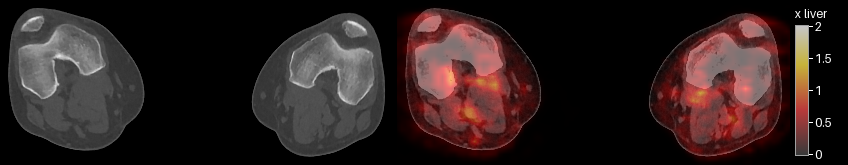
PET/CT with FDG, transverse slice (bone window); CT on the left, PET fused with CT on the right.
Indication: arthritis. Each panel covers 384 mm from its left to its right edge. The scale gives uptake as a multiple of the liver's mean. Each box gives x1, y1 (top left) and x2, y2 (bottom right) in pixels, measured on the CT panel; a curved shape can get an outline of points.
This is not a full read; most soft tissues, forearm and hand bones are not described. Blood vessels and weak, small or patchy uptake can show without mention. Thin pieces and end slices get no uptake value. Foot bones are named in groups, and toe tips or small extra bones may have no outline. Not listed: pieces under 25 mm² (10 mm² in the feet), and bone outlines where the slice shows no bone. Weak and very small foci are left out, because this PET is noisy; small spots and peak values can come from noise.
At or near the knees.
Structures:
Left femur: x1=289 y1=33 x2=374 y2=104; mean uptake 0.2 times the liver's
Right femur: x1=17 y1=23 x2=104 y2=98; mean uptake 0.3 times the liver's
Left patella: x1=343 y1=19 x2=366 y2=36; mean uptake 0.3 times the liver's
Right patella: x1=20 y1=14 x2=44 y2=30; mean uptake 0.4 times the liver's